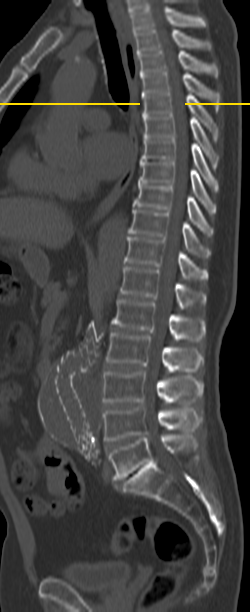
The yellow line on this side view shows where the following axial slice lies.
Level: T5.
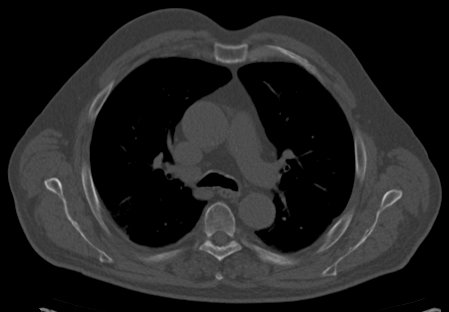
CT, axial slice, bone window.
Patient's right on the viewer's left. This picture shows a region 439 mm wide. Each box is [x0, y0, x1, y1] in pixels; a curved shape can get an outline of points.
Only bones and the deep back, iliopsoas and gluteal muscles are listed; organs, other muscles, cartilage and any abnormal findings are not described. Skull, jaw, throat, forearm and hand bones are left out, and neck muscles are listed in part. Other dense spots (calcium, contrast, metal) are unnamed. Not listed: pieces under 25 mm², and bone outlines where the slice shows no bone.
[{"structure": "part of T4", "location": "[215, 272, 222, 280]"}, {"structure": "T5", "location": "[204, 202, 234, 237] and [198, 241, 242, 260]"}, {"structure": "left rib 3", "location": "[286, 51, 323, 81]"}, {"structure": "left rib 4", "location": "[354, 136, 365, 181]"}, {"structure": "left rib 5", "location": "outline 346,214 352,214 352,216 338,240 317,252 325,243 326,234"}, {"structure": "left rib 6", "location": "outline 241,232 252,245 282,257 300,260 292,264 263,260 247,246"}, {"structure": "right rib 4", "location": "outline 111,82 113,83 110,90 95,118 89,118 89,108 92,102"}, {"structure": "right rib 5", "location": "outline 83,167 90,173 98,199 99,213 108,233 89,206 83,187"}, {"structure": "right rib 6", "location": "[151, 248, 183, 258]"}, {"structure": "sternum", "location": "[214, 43, 247, 63]"}, {"structure": "left scapula", "location": "outline 392,189 401,191 400,197 380,212 367,237 337,263 335,274 323,274 361,239 373,224 382,197"}, {"structure": "right scapula", "location": "outline 52,177 58,179 61,183 63,196 71,218 77,223 86,238 95,247 103,251 111,259 110,261 100,260 97,249 80,234 68,219 62,200 45,186 45,180"}, {"structure": "left paraspinal muscles", "location": "[226, 254, 265, 280]"}, {"structure": "right paraspinal muscles", "location": "[176, 254, 215, 280]"}]